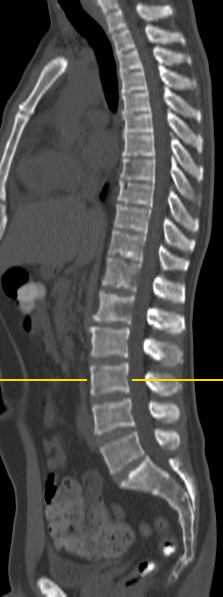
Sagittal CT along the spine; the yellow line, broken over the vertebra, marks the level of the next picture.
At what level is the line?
The line runs through the body of L3.
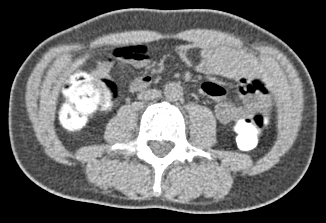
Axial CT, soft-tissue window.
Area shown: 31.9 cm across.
Cross-sectional areas at the third lumbar vertebra:
Skeletal muscle: 140 cm², mean density 36 HU
Visceral fat: 71 cm²
Subcutaneous fat: 126 cm²